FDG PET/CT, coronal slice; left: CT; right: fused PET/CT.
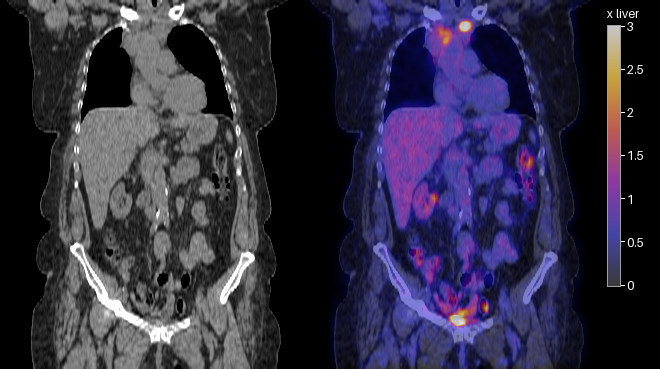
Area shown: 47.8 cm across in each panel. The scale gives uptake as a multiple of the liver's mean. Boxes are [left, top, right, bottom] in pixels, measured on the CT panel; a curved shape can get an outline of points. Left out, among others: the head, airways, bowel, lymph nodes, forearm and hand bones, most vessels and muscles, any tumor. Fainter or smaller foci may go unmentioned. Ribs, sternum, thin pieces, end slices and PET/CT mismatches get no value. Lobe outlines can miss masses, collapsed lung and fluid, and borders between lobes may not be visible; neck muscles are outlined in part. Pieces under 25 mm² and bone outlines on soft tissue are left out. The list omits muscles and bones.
The plane lies in the middle of the trunk.
Anatomy and uptake:
- Urinary bladder: [145, 316, 171, 324]; peak above 3 times the liver's mean, the top of the scale
- Right kidney: [109, 181, 132, 218]; mean uptake 1.1 times the liver's
- Liver: [79, 106, 164, 227] and [169, 116, 206, 127]; here 1.0 times the whole liver's mean
- Left lower lobe: [204, 97, 231, 115]
- Right lower lobe: outline 95,97 117,97 118,100 129,100 129,102 127,105 92,105 82,118 81,109 84,100 94,100
- Right middle lobe: [85, 69, 131, 99]; mean uptake 0.3 times the liver's
- Left upper lobe: [167, 25, 226, 102]; mean uptake 0.2 times the liver's
- Right upper lobe: [89, 28, 129, 71]; mean uptake 0.3 times the liver's
- Pancreas: [180, 141, 198, 152]
- Spleen: [226, 128, 232, 143]
- Stomach: [186, 116, 217, 143]; mean uptake 0.9 times the liver's
- Left thyroid lobe: [154, 9, 159, 21]
- Right thyroid lobe: [149, 9, 153, 21]
- Myocardium: outline 176,75 196,75 197,78 203,81 207,102 201,112 193,112 192,115 176,115 175,112 170,112 169,108 165,108 165,100 174,109 195,109 202,102 202,94 196,81 190,80 189,77 186,77 185,80 171,80
- Right atrium: [130, 75, 157, 105]; mean uptake 0.7 times the liver's
- Left ventricle: [163, 78, 201, 108]; mean uptake 0.7 times the liver's
- Aorta: [136, 38, 165, 87] and [152, 163, 168, 215]; mean uptake 0.8 times the liver's
- Left common iliac artery: [163, 213, 168, 227]
- Left external iliac artery: [198, 288, 202, 296]
- Right common iliac artery: [149, 213, 161, 234]
- Right external iliac artery: [122, 285, 126, 293]
- Left external iliac or femoral vein: [196, 294, 201, 315]
- Left femoral vein: [202, 325, 204, 330]
- Right external iliac or femoral vein: [122, 291, 127, 302]
- Inferior vena cava: [140, 156, 149, 187] and [136, 106, 154, 115] and [145, 206, 153, 218]
- Portal and splenic vein: [174, 147, 179, 149]
- Pulmonary artery: [156, 50, 175, 71]; mean uptake 0.7 times the liver's
On PET there is increased uptake at [130, 197, 132, 199], in or next to the right kidney (peak uptake 2.1 times the liver's mean).
There is a focus of increased uptake in the chest, near the midline (peak above 3 times the liver's mean, the top of the scale), at [155, 22, 169, 30]. A focus of increased uptake lies in the chest, right of the midline, next to the aorta, at [133, 25, 148, 43]; peak uptake 2.3 times the liver's mean.
There is also increased uptake at [180, 303, 184, 312] (peak uptake 2.6 times the liver's mean), outside the named organs.